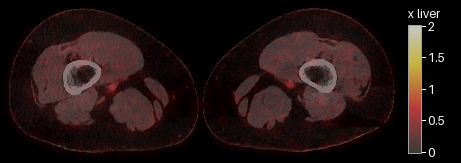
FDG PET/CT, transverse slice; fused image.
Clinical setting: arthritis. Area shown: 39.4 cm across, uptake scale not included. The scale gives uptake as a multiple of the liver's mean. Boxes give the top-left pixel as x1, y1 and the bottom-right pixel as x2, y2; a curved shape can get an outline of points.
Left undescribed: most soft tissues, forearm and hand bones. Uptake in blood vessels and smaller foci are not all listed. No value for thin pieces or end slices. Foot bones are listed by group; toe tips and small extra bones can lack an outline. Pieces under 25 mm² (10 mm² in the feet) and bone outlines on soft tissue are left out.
The slice passes through the thighs.
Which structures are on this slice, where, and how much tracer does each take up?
On this slice:
Left femur: x1=299 y1=58 x2=336 y2=92; mean uptake 0.1 times the liver's
Right femur: x1=62 y1=59 x2=101 y2=94; mean uptake 0.1 times the liver's